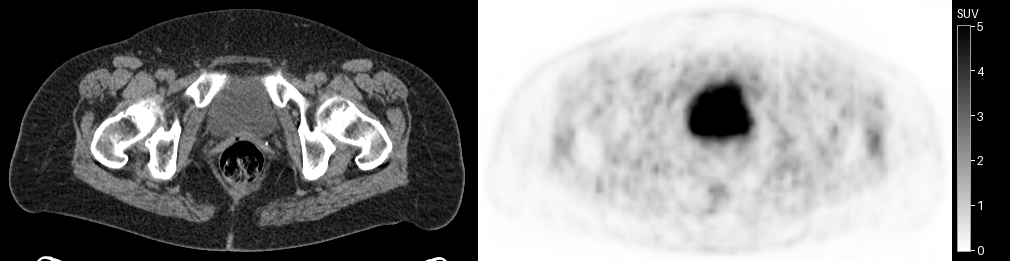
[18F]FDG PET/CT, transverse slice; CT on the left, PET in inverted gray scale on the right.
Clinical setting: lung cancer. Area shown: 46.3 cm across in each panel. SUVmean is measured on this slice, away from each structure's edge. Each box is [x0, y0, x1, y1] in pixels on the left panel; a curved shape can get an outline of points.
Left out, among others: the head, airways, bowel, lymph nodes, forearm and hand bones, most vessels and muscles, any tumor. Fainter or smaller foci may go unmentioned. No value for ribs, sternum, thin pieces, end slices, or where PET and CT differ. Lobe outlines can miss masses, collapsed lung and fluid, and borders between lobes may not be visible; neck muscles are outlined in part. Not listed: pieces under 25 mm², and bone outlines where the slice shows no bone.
Pelvic level.
On this slice:
- Bladder: [207, 78, 276, 135]; peak above the display maximum of SUV 5
- Left femoral artery: [317, 72, 325, 82]
- Right femoral artery: [156, 69, 165, 79]
- Left femoral vein: [306, 73, 316, 85]
- Right femoral vein: [166, 70, 174, 80]
- Left gluteus maximus: outline 394,161 400,161 405,170 402,182 396,186 316,219 274,225 266,225 261,219 261,210 267,204 369,177; mean SUV 0.7
- Right gluteus maximus: outline 81,161 112,177 177,193 203,204 208,207 209,216 202,220 183,219 132,205 86,182 78,174; mean SUV 0.8
- Left iliopsoas muscle: [327, 75, 366, 108]; mean SUV 1.1
- Right iliopsoas muscle: [126, 72, 155, 96]; mean SUV 0.9
- Left acetabulum, superior pubic ramus and ischium: outline 278,72 308,103 303,112 308,128 314,130 317,127 334,146 325,171 316,179 307,179 303,172 303,147 298,132 300,106 292,99 283,106 277,105 261,83 261,78; mean SUV 1.4
- Right ischium: [146, 120, 180, 179]; mean SUV 1.1
- Right pubis: [186, 72, 228, 106]; mean SUV 1.6
- Left femur: [317, 96, 391, 168]; mean SUV 0.8
- Right femur: [90, 98, 162, 167]; mean SUV 0.6